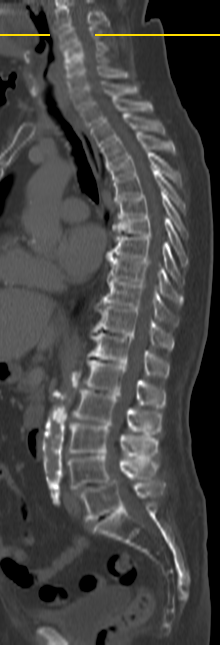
The yellow line on this side view shows where the following axial slice lies.
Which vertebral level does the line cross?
The line crosses the C3 vertebral body.
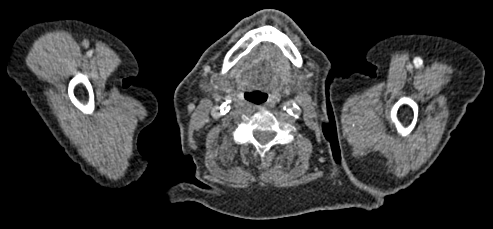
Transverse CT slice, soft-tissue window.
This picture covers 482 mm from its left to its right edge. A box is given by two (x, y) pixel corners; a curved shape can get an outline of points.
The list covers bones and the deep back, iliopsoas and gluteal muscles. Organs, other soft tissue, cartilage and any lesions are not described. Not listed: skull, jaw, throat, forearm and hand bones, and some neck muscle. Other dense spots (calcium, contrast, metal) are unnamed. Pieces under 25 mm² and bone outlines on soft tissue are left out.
[{"structure": "C3 vertebra", "location": "(234, 112)-(294, 156)"}, {"structure": "left humerus", "location": "(391, 96)-(417, 135)"}, {"structure": "right humerus", "location": "(68, 72)-(93, 113)"}]